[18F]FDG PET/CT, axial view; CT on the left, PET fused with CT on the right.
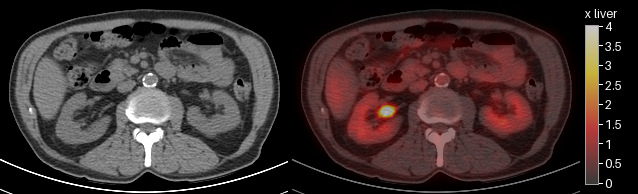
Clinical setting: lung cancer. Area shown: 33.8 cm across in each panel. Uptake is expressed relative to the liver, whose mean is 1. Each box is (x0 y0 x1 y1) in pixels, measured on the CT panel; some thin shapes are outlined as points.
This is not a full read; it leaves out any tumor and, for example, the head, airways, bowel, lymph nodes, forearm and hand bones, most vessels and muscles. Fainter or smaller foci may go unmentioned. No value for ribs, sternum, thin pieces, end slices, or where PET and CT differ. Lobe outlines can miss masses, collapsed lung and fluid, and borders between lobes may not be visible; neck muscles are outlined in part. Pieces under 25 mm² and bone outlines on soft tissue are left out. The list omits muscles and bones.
Abdominal level.
Left kidney (187 91 240 134): mean uptake 1.1 times the liver's. Right kidney, (56 93 110 143), mean uptake 1.2 times the liver's. The liver is at (33 57 65 119), mean uptake on this slice 0.8 times the whole liver's mean. The pancreas is at (109 58 136 79), mean uptake 0.7 times the liver's. The aorta is at (142 73 158 86). Inferior vena cava at (118 79 135 92).
Increased uptake in or close to the right kidney lies at (86 105 102 117); peak above 4 times the liver's mean, the top of the scale.